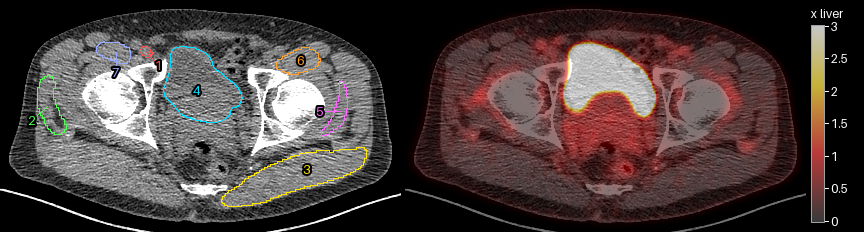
18F-FDG PET/CT, transverse slice; left: CT; right: fused PET/CT.
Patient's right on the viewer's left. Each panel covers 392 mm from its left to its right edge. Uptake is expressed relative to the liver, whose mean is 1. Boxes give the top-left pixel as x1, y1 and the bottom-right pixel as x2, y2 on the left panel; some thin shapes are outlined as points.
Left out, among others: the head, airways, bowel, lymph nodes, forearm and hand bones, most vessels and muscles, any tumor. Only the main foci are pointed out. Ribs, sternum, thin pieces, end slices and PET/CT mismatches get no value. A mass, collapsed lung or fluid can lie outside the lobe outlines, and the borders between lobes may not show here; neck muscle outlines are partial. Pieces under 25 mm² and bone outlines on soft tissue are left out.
The slice passes through the pelvis.
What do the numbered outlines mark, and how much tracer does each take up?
1: right external iliac or femoral vein
2: right gluteus medius, mean uptake 0.3 times the liver's
3: left gluteus maximus, mean uptake 0.2 times the liver's
4: urinary bladder, peak above 3 times the liver's mean, the top of the scale
5: left gluteus minimus, mean uptake 0.3 times the liver's
6: left iliopsoas, mean uptake 0.3 times the liver's
7: right iliopsoas, mean uptake 0.2 times the liver's
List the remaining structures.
Left external iliac or femoral artery: x1=274 y1=46 x2=284 y2=55
Right femoral artery: x1=131 y1=39 x2=140 y2=49
Left external iliac or femoral vein: x1=262 y1=50 x2=273 y2=61
Right gluteus maximus: x1=40 y1=136 x2=178 y2=205; mean uptake 0.2 times the liver's
Left gluteus medius: x1=336 y1=98 x2=366 y2=148; mean uptake 0.4 times the liver's
Right gluteus minimus: x1=57 y1=93 x2=87 y2=126
Left hip bone around the acetabulum: x1=247 y1=67 x2=301 y2=155; mean uptake 0.3 times the liver's
Right hip bone around the acetabulum: outline 157,61 162,62 162,72 158,83 153,86 147,115 154,148 136,138 117,134 107,128 105,122 123,118 134,108 137,99 138,107 144,97 144,87 130,77 128,70; mean uptake 0.3 times the liver's
Coccyx or lowest sacrum: x1=184 y1=184 x2=226 y2=194
Left femur: x1=272 y1=78 x2=325 y2=128; mean uptake 0.1 times the liver's
Right femur: x1=81 y1=71 x2=137 y2=123; mean uptake 0.1 times the liver's